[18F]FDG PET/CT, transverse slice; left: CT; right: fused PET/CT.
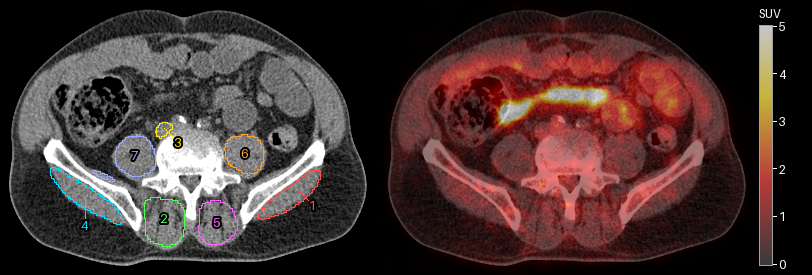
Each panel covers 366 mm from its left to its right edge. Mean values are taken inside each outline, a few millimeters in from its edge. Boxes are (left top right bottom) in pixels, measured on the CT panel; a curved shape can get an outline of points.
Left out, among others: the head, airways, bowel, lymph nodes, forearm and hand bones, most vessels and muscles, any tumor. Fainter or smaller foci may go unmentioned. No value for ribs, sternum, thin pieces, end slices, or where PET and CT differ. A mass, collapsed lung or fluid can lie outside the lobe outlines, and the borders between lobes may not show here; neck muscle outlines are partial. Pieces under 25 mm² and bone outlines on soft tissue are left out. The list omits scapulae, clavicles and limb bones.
Pelvis.
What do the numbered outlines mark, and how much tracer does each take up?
1: left gluteus medius, SUVmean about 0.7
2: right deep back muscles, SUVmean about 0.8
3: right iliac vein
4: right gluteus medius, SUVmean about 0.8
5: left deep back muscles, SUVmean about 0.9
6: left psoas, SUVmean about 0.8
7: right psoas and iliacus, SUVmean about 0.7
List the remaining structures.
Left iliac artery: (198 119 210 129)
Right iliac artery: (171 114 186 126)
Left iliac vein: (176 125 192 130)
Left hip bone: outline 316,139 321,139 324,148 320,164 310,167 270,196 244,227 239,213 250,191 286,173; SUVmean about 1.3
Right hip bone: outline 51,139 60,140 79,167 127,191 141,214 138,230 131,227 114,202 45,158 44,148; SUVmean about 1.1
Vertebra: outline 170,136 184,140 202,154 210,148 217,151 220,170 240,179 228,182 218,190 204,184 195,200 195,218 185,215 187,202 181,187 192,193 201,184 200,173 181,173 177,176 178,184 164,193 142,184 142,180 158,175 158,150; SUVmean about 1.5
There is also increased uptake at (165 88 226 103) and (121 100 151 122) (highest among them: peak over SUV 5, where the scale ends).